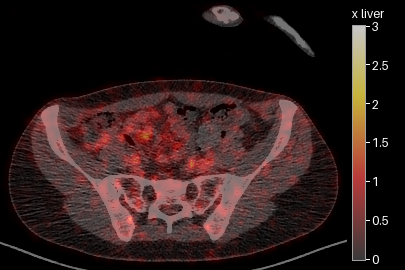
PET/CT with FDG, axial slice; fused image.
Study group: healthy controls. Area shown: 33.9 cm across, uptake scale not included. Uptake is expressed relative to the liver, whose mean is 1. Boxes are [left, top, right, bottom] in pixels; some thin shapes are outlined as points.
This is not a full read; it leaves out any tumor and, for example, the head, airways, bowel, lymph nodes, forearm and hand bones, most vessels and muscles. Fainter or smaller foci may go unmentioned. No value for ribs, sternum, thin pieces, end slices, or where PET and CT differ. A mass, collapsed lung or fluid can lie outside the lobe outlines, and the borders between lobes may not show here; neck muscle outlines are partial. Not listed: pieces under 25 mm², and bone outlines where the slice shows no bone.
The slice passes through the pelvis.
[{"structure": "left iliac vein", "location": "[197, 159, 216, 172]"}, {"structure": "right iliac vein", "location": "[128, 158, 138, 168]"}, {"structure": "left deep back muscles", "location": "[174, 219, 203, 240]", "uptake": "mean uptake 0.2 times the liver's"}, {"structure": "right deep back muscles", "location": "[137, 218, 164, 240]", "uptake": "mean uptake 0.2 times the liver's"}, {"structure": "left gluteus maximus", "location": "[230, 204, 273, 234]", "uptake": "mean uptake 0.1 times the liver's"}, {"structure": "right gluteus maximus", "location": "outline 64,199 70,199 106,221 112,232 110,237 102,237 82,225 64,208", "uptake": "mean uptake 0.1 times the liver's"}, {"structure": "left gluteus medius", "location": "outline 302,126 309,136 310,152 300,177 257,208 237,215 237,206 254,179 291,148", "uptake": "mean uptake 0.3 times the liver's"}, {"structure": "right gluteus medius", "location": "outline 36,146 43,147 50,156 76,173 101,199 106,214 88,211 56,188 37,165 34,158", "uptake": "mean uptake 0.2 times the liver's"}, {"structure": "right gluteus minimus", "location": "[45, 146, 58, 160]"}, {"structure": "left iliopsoas", "location": "[213, 118, 281, 172]", "uptake": "mean uptake 0.2 times the liver's"}, {"structure": "right iliopsoas", "location": "[64, 135, 129, 175]", "uptake": "mean uptake 0.3 times the liver's"}, {"structure": "left ilium", "location": "outline 281,99 293,102 297,107 286,145 250,179 233,206 223,234 213,240 204,224 221,203 230,175 244,176 257,169 281,135", "uptake": "mean uptake 0.5 times the liver's"}, {"structure": "right ilium", "location": "outline 51,106 58,106 56,126 70,157 94,178 109,176 109,185 115,190 118,202 132,218 129,240 122,240 117,235 101,195 87,176 51,148 40,118 42,112", "uptake": "mean uptake 0.5 times the liver's"}, {"structure": "sacrum", "location": "[110, 175, 229, 232]", "uptake": "mean uptake 0.5 times the liver's"}]